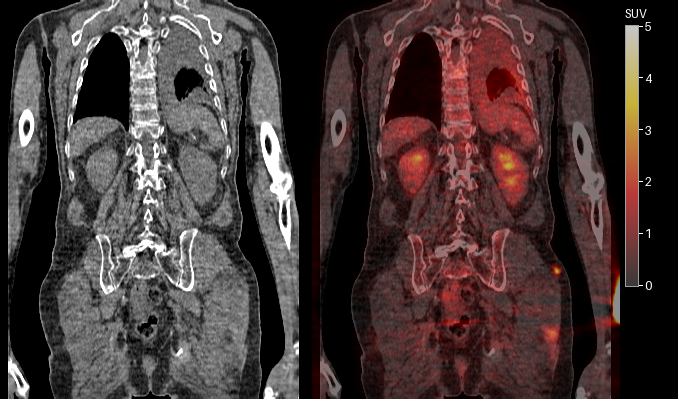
PET/CT with FDG, coronal view; left: CT; right: fused PET/CT.
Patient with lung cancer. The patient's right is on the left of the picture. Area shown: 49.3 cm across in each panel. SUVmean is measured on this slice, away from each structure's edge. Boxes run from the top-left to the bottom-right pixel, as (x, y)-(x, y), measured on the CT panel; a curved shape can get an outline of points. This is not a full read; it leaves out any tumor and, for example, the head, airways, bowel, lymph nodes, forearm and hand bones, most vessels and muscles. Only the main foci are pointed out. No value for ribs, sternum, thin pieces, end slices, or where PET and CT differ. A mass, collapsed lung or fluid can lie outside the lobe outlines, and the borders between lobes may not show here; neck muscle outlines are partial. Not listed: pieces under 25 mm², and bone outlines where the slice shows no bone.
The plane lies in the back part of the trunk.
| Structure | Location | Uptake |
|---|---|---|
| left kidney | (178, 146)-(216, 201) | SUVmean 1.8, above the liver |
| right kidney | (85, 148)-(117, 188) | SUVmean 1.9, above the liver |
| liver | (71, 118)-(118, 156) | SUVmean 1.1 |
| left lower lobe | (160, 30)-(204, 108) | SUVmean 1.0, similar to the liver |
| right lower lobe | (73, 37)-(128, 128) | SUVmean 0.3, well below the liver |
| right upper lobe | (96, 34)-(117, 46) | - |
| spleen | (167, 105)-(223, 147) | SUVmean 1.3, above the liver |
| left deep back muscles | (154, 185)-(186, 239) and (148, 7)-(165, 27) | SUVmean 0.5 |
| right deep back muscles | (107, 182)-(141, 246) and (124, 6)-(142, 29) | SUVmean 0.5 |
| left gluteus maximus | (170, 283)-(247, 396) | SUVmean 0.4 |
| right gluteus maximus | (58, 270)-(127, 398) | SUVmean 0.4 |
| left gluteus medius | (193, 234)-(225, 291) | SUVmean 0.4 |
| right gluteus medius | (82, 238)-(100, 278) | SUVmean 0.4 |
| left ilium | (178, 229)-(197, 289) | SUVmean 0.8 |
| left ischium | (175, 347)-(183, 355) | - |
| right ilium | (95, 234)-(113, 293) | SUVmean 0.8 |
| sacrum | (131, 247)-(178, 286) and (112, 251)-(134, 287) | SUVmean 0.8 |
| left humerus | (260, 120)-(291, 194) | SUVmean 0.2 |
| right humerus | (19, 109)-(33, 147) | SUVmean 0.2 |
| left scapula | outline (173, 0) (176, 2) (187, 0) (186, 6) (191, 13) (206, 17) (211, 29) (220, 34) (219, 42) (217, 44) (213, 42) (206, 20) (188, 14) (183, 6) (176, 6) | SUVmean 0.7 |
| right scapula | outline (112, 0) (116, 0) (112, 8) (108, 8) (107, 12) (101, 12) (95, 18) (92, 18) (89, 23) (85, 22) (81, 30) (80, 40) (74, 46) (71, 36) (76, 30) (81, 29) (90, 11) (94, 11) (98, 7) (103, 9) (104, 6) (110, 6) | SUVmean 0.6 |
| vertebrae (parts of 16 levels) | (144, 2)-(146, 6) and (143, 13)-(147, 21) and (160, 17)-(165, 23) and (138, 22)-(151, 33) and (126, 28)-(158, 44) and (147, 41)-(151, 61) and (134, 43)-(137, 57) and (132, 62)-(153, 76) and (131, 77)-(155, 89) and (131, 92)-(156, 106) and (132, 107)-(158, 123) and (133, 124)-(159, 138) and (135, 144)-(143, 168) and (154, 144)-(158, 156) and (130, 161)-(170, 188) and (157, 178)-(165, 188) and (133, 180)-(139, 188) and (143, 189)-(157, 205) and (144, 210)-(151, 222) and (140, 225)-(153, 235) and (126, 240)-(162, 250) | SUVmean 1.2 |
| right ribs | (112, 26)-(125, 35) and (87, 37)-(98, 51) and (123, 41)-(130, 51) and (129, 56)-(133, 66) and (81, 58)-(87, 70) and (130, 73)-(131, 78) and (76, 77)-(81, 89) and (73, 96)-(76, 106) and (68, 116)-(72, 128) and (129, 124)-(132, 132) and (65, 142)-(68, 156) and (127, 144)-(131, 154) and (69, 170)-(72, 179) | - |
| left ribs | outline (174, 15) (183, 17) (186, 21) (190, 22) (200, 34) (200, 38) (182, 23) (172, 20) (171, 17) and (162, 28)-(168, 36) and (153, 41)-(159, 53) and (199, 45)-(207, 59) and (151, 56)-(156, 66) and (205, 64)-(211, 74) and (210, 79)-(215, 91) and (215, 97)-(220, 110) and (221, 120)-(225, 132) and (160, 144)-(164, 153) and (226, 146)-(229, 156) and (221, 169)-(225, 177) | - |
An area of increased uptake lies at the level of the pelvis, 26 cm left of the midline, covering (301, 279)-(307, 321); peak above SUV 5, the top of the scale.